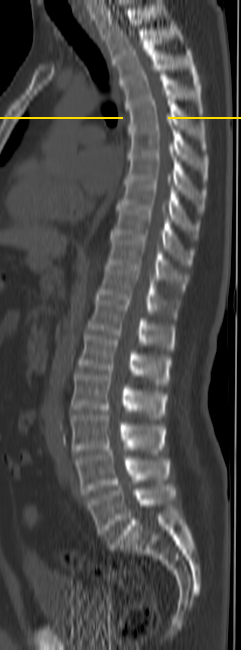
The yellow line on this side view shows where the following axial slice lies.
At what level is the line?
Level: T5.
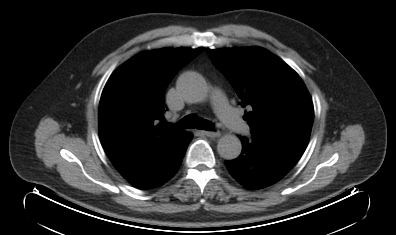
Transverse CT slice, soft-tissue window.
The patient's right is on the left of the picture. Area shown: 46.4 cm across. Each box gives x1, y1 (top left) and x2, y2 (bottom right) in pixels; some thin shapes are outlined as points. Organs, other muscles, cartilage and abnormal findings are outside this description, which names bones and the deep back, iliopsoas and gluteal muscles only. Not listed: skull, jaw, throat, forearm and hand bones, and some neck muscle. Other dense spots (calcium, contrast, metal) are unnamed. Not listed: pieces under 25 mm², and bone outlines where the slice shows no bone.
On this slice:
- T5 vertebra: x1=187 y1=140 x2=214 y2=167 and x1=186 y1=169 x2=217 y2=190
- Left 3rd rib: x1=284 y1=58 x2=304 y2=76
- Left 4th rib: x1=313 y1=95 x2=319 y2=115
- Left 5th rib: x1=295 y1=139 x2=315 y2=175
- Right 3rd rib: x1=94 y1=65 x2=113 y2=103
- Right 4th rib: x1=93 y1=134 x2=105 y2=163
- Right 5th rib: x1=122 y1=186 x2=156 y2=199
- Sternum: x1=191 y1=32 x2=216 y2=47
- Left scapula: outline 334,154 337,155 337,159 331,165 321,166 310,181 288,193 282,193 285,189 294,188 308,181 314,175 317,166 328,160
- Right scapula: outline 62,149 72,153 91,178 107,183 119,190 113,191 90,179 76,161 69,161 62,156
- Left deep back muscles: x1=206 y1=181 x2=229 y2=201
- Right deep back muscles: x1=174 y1=181 x2=198 y2=202